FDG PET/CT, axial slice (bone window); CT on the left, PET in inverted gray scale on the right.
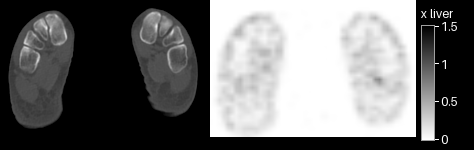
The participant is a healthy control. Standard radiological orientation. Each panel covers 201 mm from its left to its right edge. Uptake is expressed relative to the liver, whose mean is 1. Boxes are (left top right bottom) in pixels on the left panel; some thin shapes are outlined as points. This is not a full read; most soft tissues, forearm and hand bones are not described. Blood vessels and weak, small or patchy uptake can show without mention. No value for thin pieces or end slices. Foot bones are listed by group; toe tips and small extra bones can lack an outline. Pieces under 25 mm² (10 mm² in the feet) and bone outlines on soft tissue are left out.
Ankle or foot level.
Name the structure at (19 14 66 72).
Right tarsal bones, mean uptake 0.1 times the liver's.
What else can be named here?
Left tarsal bones: (140 12 187 70); mean uptake 0.1 times the liver's